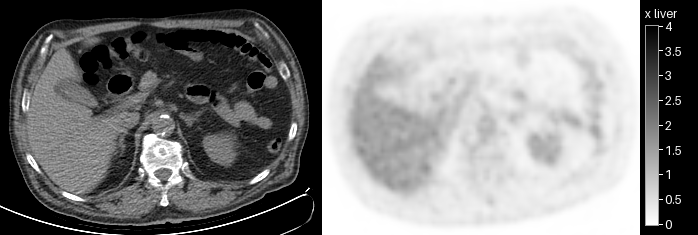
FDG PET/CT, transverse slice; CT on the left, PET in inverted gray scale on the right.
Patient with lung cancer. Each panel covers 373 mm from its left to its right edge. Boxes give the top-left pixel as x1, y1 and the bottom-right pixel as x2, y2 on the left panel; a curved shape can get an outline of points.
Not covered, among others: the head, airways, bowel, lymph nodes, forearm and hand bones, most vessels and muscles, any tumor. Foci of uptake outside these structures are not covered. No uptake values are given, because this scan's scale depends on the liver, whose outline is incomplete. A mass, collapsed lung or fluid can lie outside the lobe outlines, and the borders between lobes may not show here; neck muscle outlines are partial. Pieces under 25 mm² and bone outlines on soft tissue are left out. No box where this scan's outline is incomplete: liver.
The slice passes through the abdomen.
Structures:
Left adrenal: x1=180 y1=112 x2=201 y2=126
Right adrenal: x1=120 y1=130 x2=128 y2=153
Gallbladder: x1=54 y1=80 x2=94 y2=104
Left kidney: x1=203 y1=134 x2=235 y2=166
Pancreas: x1=139 y1=71 x2=156 y2=90
Aorta: x1=152 y1=114 x2=174 y2=134
IVC: x1=118 y1=112 x2=139 y2=131
Portal or splenic vein: x1=117 y1=91 x2=147 y2=108
Left paraspinal muscles: x1=170 y1=184 x2=229 y2=209
Right paraspinal muscles: x1=104 y1=188 x2=158 y2=213
Vertebrae (parts of two levels): x1=141 y1=136 x2=181 y2=182 and x1=161 y1=181 x2=178 y2=205
Right ribs: x1=22 y1=91 x2=28 y2=111 and x1=27 y1=154 x2=39 y2=172 and x1=139 y1=169 x2=143 y2=177 and x1=62 y1=192 x2=83 y2=201
Left ribs: x1=281 y1=67 x2=289 y2=79 and x1=289 y1=123 x2=296 y2=139 and x1=182 y1=164 x2=190 y2=175 and x1=249 y1=170 x2=269 y2=183